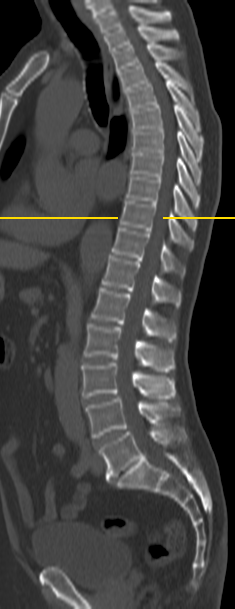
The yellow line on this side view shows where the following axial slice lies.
The line crosses the T10 vertebral body.
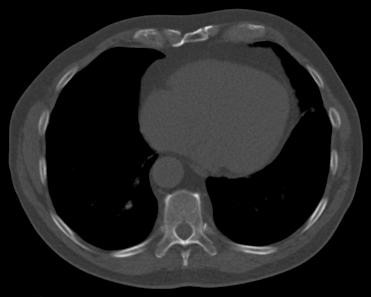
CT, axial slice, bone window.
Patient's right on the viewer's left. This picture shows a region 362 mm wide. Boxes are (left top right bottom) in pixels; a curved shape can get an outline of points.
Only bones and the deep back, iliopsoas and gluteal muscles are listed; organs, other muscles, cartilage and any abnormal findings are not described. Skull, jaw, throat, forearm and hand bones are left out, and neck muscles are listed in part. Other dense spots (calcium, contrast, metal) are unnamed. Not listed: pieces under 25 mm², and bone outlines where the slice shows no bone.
Labeled structures:
- Part of T9: (181 250 189 264)
- T10 vertebra: (155 191 215 256)
- Left 6th rib: (308 67 322 87)
- Left 7th rib: (329 108 340 128)
- Left 8th rib: (330 151 336 174)
- Left 9th rib: (304 198 326 231)
- Left 10th rib: (233 244 275 253) and (204 223 211 233)
- Right 6th rib: (57 68 76 89)
- Right 7th rib: (39 111 48 134)
- Right 8th rib: (40 159 46 183)
- Right 9th rib: (52 214 87 249)
- Right 10th rib: outline 160,225 163,230 162,233 152,238 142,251 126,256 113,255 116,252 145,242
- Sternum: (181 29 207 43)
- Left deep back muscles: (190 250 246 270)
- Right deep back muscles: (124 250 180 270)